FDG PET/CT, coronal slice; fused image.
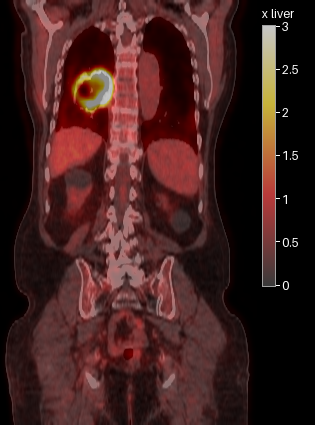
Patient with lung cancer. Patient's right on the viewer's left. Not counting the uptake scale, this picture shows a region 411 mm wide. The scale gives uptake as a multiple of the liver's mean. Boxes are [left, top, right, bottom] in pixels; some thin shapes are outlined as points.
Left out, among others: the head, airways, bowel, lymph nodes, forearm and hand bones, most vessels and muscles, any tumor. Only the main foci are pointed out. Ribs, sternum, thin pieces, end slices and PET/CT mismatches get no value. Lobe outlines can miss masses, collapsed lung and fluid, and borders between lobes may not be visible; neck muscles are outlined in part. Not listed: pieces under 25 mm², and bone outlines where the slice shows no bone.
The plane lies in the back part of the trunk.
Structures:
Left kidney: [174, 212, 186, 218] and [159, 194, 167, 205]
Right kidney: [66, 172, 91, 208]
Liver: [49, 128, 101, 177]; mean uptake on this slice 1.0 times the whole liver's mean
Left lower lobe: [141, 72, 195, 149]; mean uptake 0.4 times the liver's
Right lower lobe: [57, 81, 107, 140]; mean uptake 0.7 times the liver's
Left upper lobe: [144, 19, 193, 86]; mean uptake 0.2 times the liver's
Right upper lobe: [64, 28, 113, 80]; mean uptake 0.4 times the liver's
Spleen: [146, 141, 197, 193]; mean uptake 0.8 times the liver's
Aorta: [138, 53, 159, 121]; mean uptake 0.7 times the liver's
Left deep back muscles: [133, 237, 158, 258] and [127, 0, 143, 15]; mean uptake 0.4 times the liver's
Right deep back muscles: [100, 0, 117, 21] and [96, 256, 104, 261]; mean uptake 0.5 times the liver's
Left gluteus maximus: [160, 300, 225, 424]; mean uptake 0.3 times the liver's
Right gluteus maximus: [33, 300, 100, 424]; mean uptake 0.3 times the liver's
Left gluteus medius: [172, 262, 194, 321]; mean uptake 0.3 times the liver's
Right gluteus medius: [58, 262, 80, 321]; mean uptake 0.3 times the liver's
Right psoas: [97, 222, 98, 227]
Left ilium: [158, 256, 175, 318]; mean uptake 0.6 times the liver's
Left ischium: [163, 372, 174, 386]
Right ilium: [75, 259, 93, 318]; mean uptake 0.6 times the liver's
Right ischium: [86, 372, 99, 390]
Sacrum: [130, 275, 159, 315] and [93, 275, 121, 315] and [112, 294, 140, 308]; mean uptake 0.4 times the liver's
Left scapula: outline 203,12 207,12 208,16 205,25 208,41 208,65 211,72 211,96 208,100 208,105 205,105 205,100 208,99 211,90 211,81 207,68 206,37 192,18 192,16 202,16 and [185, 0, 189, 15]; mean uptake 0.4 times the liver's
Right scapula: outline 26,0 44,0 42,8 46,18 53,25 56,22 61,22 61,27 57,27 52,34 47,53 46,90 44,94 47,105 45,108 42,102 42,94 45,83 45,56 49,40 48,28 44,27 38,12 35,8 31,8; mean uptake 0.5 times the liver's
Vertebrae (parts of 17 levels): [119, 0, 125, 11] and [116, 12, 132, 24] and [127, 19, 143, 30] and [104, 22, 122, 33] and [116, 34, 137, 52] and [116, 53, 136, 65] and [115, 66, 135, 80] and [114, 78, 136, 93] and [113, 94, 137, 111] and [113, 109, 137, 127] and [110, 128, 137, 146] and [108, 144, 137, 161] and [108, 166, 115, 177] and [130, 166, 136, 177] and [110, 187, 113, 196] and [130, 187, 135, 199] and [106, 206, 114, 221] and [124, 206, 140, 236] and outline 108,222 110,222 110,233 113,237 117,231 121,231 121,236 125,243 129,244 131,241 129,249 123,249 122,244 119,243 114,252 109,252 110,236 103,236 102,240 94,240 99,231 100,234 103,233 and [128, 222, 133, 233] and [132, 237, 137, 246] and [103, 244, 108, 252] and outline 121,250 123,250 129,259 134,259 135,256 137,256 137,261 120,261 119,265 116,266 115,271 113,271 110,253 114,259 118,259 and [138, 253, 143, 265] and outline 108,256 111,259 113,272 116,269 121,269 122,266 130,266 135,272 138,269 138,277 132,277 127,271 124,271 120,277 113,277 106,261 and [133, 266, 137, 271]; mean uptake 0.8 times the liver's
Right ribs: [96, 22, 104, 27] and [111, 34, 115, 43] and [63, 41, 70, 52] and [57, 59, 63, 71] and [55, 75, 60, 83] and [55, 84, 60, 96] and [53, 103, 58, 115] and [50, 122, 54, 130] and [46, 144, 49, 155] and [45, 169, 48, 180] and [105, 175, 107, 180] and [45, 200, 48, 211]
Left ribs: [145, 16, 151, 21] and [176, 25, 186, 33] and [137, 34, 142, 43] and [187, 41, 194, 52] and [191, 59, 196, 68] and [193, 75, 197, 83] and [194, 91, 198, 102] and [195, 109, 198, 124] and [197, 134, 200, 149] and [199, 162, 203, 177] and [137, 175, 140, 180] and [198, 200, 202, 211]
An area of increased uptake lies in the chest, right of the midline, next to the right lower lobe and the right upper lobe, covering [72, 66, 114, 111]; peak above 3 times the liver's mean, the top of the scale.